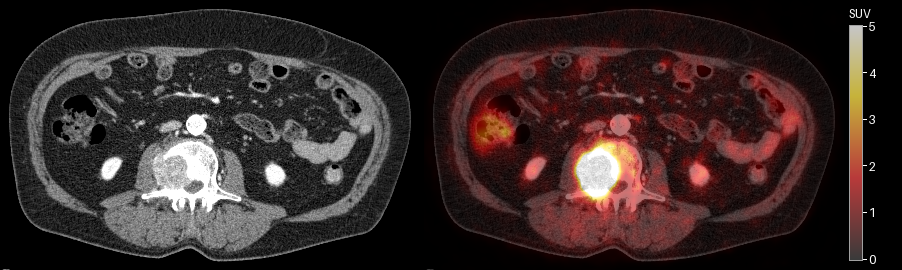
18F-FDG PET/CT, axial view; CT on the left, PET fused with CT on the right.
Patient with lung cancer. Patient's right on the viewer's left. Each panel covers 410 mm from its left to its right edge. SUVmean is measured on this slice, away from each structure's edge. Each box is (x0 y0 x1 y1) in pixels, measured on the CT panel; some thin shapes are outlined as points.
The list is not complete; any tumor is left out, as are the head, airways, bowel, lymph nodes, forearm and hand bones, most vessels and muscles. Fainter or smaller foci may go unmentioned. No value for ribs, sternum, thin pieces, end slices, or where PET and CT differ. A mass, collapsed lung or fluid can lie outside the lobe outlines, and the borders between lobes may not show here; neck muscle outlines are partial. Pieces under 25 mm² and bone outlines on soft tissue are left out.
Abdominal level.
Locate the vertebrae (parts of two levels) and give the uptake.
At (142 141 240 210) and (179 198 183 205); mean SUV 2.2 away from the focus.
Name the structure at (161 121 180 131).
IVC.
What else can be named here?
Left psoas muscle: (222 151 243 191); mean SUV 0.8
Left kidney: (265 163 284 185)
Aorta: (185 115 206 134); mean SUV 1.1
Right psoas muscle: (136 146 157 188); mean SUV 0.7
Right kidney: (101 157 121 179)
Right paraspinal muscles: (108 201 187 243); mean SUV 0.9
Left paraspinal muscles: (198 203 266 247); mean SUV 0.7
A focus of increased uptake lies at the edge of the spine, at (152 146 195 197); peak above the display maximum of SUV 5.